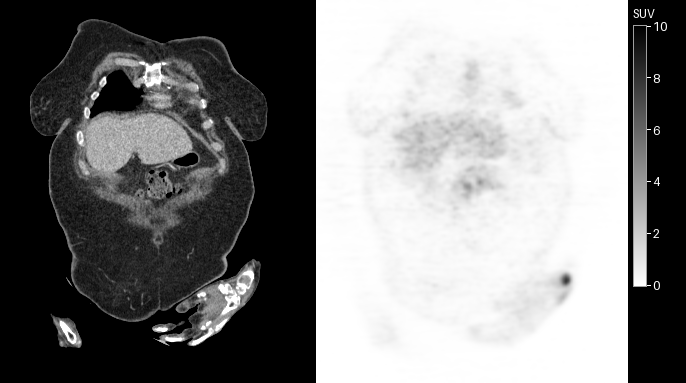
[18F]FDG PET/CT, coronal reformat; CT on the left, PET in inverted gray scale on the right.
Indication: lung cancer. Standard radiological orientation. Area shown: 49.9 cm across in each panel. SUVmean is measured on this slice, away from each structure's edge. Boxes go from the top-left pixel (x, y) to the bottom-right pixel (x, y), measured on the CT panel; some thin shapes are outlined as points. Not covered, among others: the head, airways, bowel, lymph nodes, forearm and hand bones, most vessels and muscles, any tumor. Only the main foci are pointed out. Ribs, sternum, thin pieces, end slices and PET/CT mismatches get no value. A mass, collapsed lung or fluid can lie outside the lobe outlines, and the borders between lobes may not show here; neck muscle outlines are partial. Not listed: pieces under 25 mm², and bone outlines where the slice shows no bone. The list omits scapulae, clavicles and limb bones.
The plane lies in the front part of the trunk.
Liver (85, 113) to (191, 172): SUVmean about 2.0. Right middle lobe (91, 72) to (140, 115): SUVmean about 0.4, well below the liver. Stomach, (171, 151) to (199, 167), SUVmean about 0.5, well below the liver. Myocardium at (191, 97) to (196, 101). Right ventricle: (155, 93) to (171, 103). The sternum is at (144, 63) to (160, 86). Right ribs at (99, 76) to (106, 86) and (91, 91) to (98, 99) and (84, 107) to (89, 116) and (77, 132) to (82, 143). Left rib: (202, 99) to (205, 106).
There is increased uptake outside the named organs at (245, 274) to (253, 285) and (150, 185) to (153, 187) (highest among them: peak SUV 7.8 in this picture).